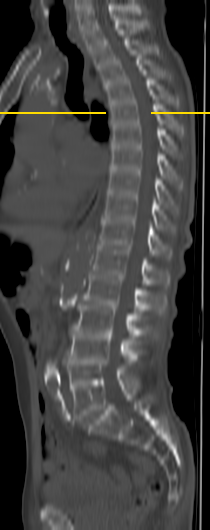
Sagittal CT along the spine; the yellow line, broken over the vertebra, marks the level of the next picture.
Level: T6.
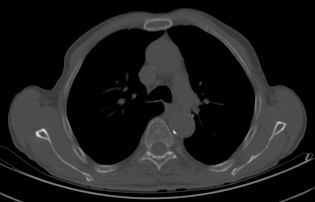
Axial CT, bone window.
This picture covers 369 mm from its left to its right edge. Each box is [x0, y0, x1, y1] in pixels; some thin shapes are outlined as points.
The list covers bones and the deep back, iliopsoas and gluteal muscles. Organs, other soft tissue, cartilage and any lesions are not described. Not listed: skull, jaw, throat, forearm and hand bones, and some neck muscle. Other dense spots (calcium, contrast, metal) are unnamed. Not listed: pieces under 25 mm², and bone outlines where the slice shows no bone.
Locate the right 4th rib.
At [63, 117, 72, 138].
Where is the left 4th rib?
At [254, 97, 260, 116].
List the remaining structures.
Left deep back muscles: [163, 161, 189, 176]
Right deep back muscles: [131, 162, 155, 177]
Left 3rd rib: [213, 32, 249, 74]
T6 vertebra: [138, 118, 176, 168]
Right scapula: outline 42,128 48,133 52,147 59,156 77,169 90,175 92,180 87,180 81,172 62,161 52,149 50,143 46,139 36,135 36,131
Left 6th rib: [209, 161, 230, 171]
Right 6th rib: [97, 166, 115, 172]
Sternum: [144, 19, 171, 29]
Right 3rd rib: [64, 62, 80, 94]
Right 5th rib: [73, 148, 85, 162]
Left scapula: outline 278,121 285,124 284,128 271,138 267,146 257,156 233,175 231,173 233,169 243,165 251,156 265,147
Left 5th rib: [243, 129, 255, 148]